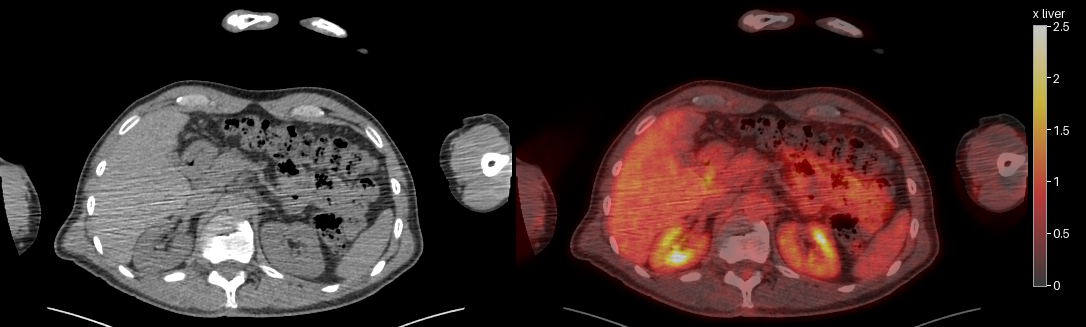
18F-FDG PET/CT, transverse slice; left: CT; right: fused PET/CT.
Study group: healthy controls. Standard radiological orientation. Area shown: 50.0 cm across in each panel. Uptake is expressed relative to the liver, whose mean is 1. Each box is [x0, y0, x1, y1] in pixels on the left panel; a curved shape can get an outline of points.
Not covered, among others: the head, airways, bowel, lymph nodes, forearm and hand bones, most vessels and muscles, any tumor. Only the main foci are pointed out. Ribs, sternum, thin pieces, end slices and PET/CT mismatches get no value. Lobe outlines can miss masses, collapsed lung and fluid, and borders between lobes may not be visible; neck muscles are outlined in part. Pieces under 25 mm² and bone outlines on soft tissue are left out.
Abdominal level.
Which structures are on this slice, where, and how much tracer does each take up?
[{"structure": "left adrenal gland", "location": "[264, 204, 274, 210]"}, {"structure": "gallbladder", "location": "[172, 155, 177, 163]"}, {"structure": "left kidney", "location": "[262, 222, 323, 276]", "uptake": "mean uptake 1.2 times the liver's"}, {"structure": "right kidney", "location": "[133, 221, 192, 270]", "uptake": "mean uptake 1.5 times the liver's"}, {"structure": "liver", "location": "[95, 107, 191, 264]", "uptake": "mean uptake on this slice 1.0 times the whole liver's mean"}, {"structure": "pancreas", "location": "[202, 152, 248, 186]", "uptake": "mean uptake 0.8 times the liver's"}, {"structure": "spleen", "location": "[333, 208, 393, 280]", "uptake": "mean uptake 0.8 times the liver's"}, {"structure": "stomach", "location": "[190, 138, 218, 157]", "uptake": "mean uptake 0.7 times the liver's"}, {"structure": "aorta", "location": "[227, 195, 255, 217]", "uptake": "mean uptake 0.8 times the liver's"}, {"structure": "inferior vena cava", "location": "[187, 190, 215, 210]", "uptake": "mean uptake 0.8 times the liver's"}, {"structure": "left deep back muscles", "location": "[238, 277, 314, 305]", "uptake": "mean uptake 0.3 times the liver's"}, {"structure": "right deep back muscles", "location": "[151, 280, 223, 307]", "uptake": "mean uptake 0.3 times the liver's"}, {"structure": "left humerus", "location": "[481, 153, 508, 176]", "uptake": "mean uptake 0.3 times the liver's"}, {"structure": "vertebrae (parts of two levels)", "location": "[206, 222, 253, 262] and [208, 271, 217, 282] and outline 215,277 220,277 228,282 235,277 242,277 243,281 234,290 233,299 236,305 234,307 226,304 228,294 223,286 212,282", "uptake": "mean uptake 0.5 times the liver's"}, {"structure": "right ribs", "location": "[120, 116, 139, 133] and [97, 160, 105, 175] and [87, 196, 93, 213] and [94, 237, 100, 252] and [120, 265, 133, 276] and [164, 273, 183, 279]"}, {"structure": "left ribs", "location": "[366, 126, 380, 145] and [392, 179, 399, 192] and [395, 219, 400, 236] and [372, 262, 384, 275] and [262, 266, 282, 278] and [323, 285, 337, 290]"}]
Increased uptake in or close to the left kidney lies at [300, 233, 308, 244]; peak over 2.5 x liver, where the scale ends. On PET there is increased uptake at [153, 249, 170, 262], in or next to the right kidney (peak over 2.5 x liver, where the scale ends).